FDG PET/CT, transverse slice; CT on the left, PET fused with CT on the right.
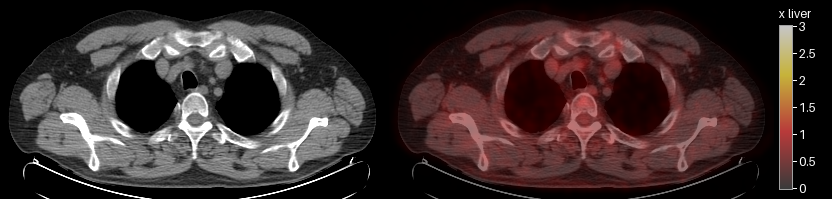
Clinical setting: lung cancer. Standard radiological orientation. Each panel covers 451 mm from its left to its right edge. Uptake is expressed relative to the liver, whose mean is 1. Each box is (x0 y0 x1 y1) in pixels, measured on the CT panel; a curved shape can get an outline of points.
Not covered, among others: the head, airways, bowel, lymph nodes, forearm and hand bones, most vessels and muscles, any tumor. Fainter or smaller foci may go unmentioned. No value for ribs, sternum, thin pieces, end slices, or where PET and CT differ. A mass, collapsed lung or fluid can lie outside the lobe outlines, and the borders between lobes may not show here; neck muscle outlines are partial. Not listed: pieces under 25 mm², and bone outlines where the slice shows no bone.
The slice passes through the chest.
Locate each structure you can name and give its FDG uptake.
[{"structure": "left upper lobe", "location": "(217 63 278 135)", "uptake": "mean uptake 0.2 times the liver's"}, {"structure": "right upper lobe", "location": "(117 60 175 131)", "uptake": "mean uptake 0.3 times the liver's"}, {"structure": "left deep back muscles", "location": "(199 136 226 160)", "uptake": "mean uptake 0.4 times the liver's"}, {"structure": "right deep back muscles", "location": "(162 133 189 160)", "uptake": "mean uptake 0.5 times the liver's"}, {"structure": "left clavicle", "location": "(210 43 226 57)"}, {"structure": "right clavicle", "location": "(165 43 178 54)"}, {"structure": "left scapula", "location": "outline 314,117 326,118 327,123 324,126 315,126 298,146 295,152 297,168 289,168 291,151 288,147 267,150 274,145 290,143 300,138"}, {"structure": "right scapula", "location": "outline 69,112 81,115 91,133 122,142 119,144 111,140 99,140 94,144 98,160 96,169 89,165 91,151 79,129 60,117 61,114", "uptake": "mean uptake 0.5 times the liver's"}, {"structure": "sternum", "location": "(169 30 220 45)"}, {"structure": "vertebrae (parts of two levels)", "location": "(178 93 211 157) and (214 133 223 142)", "uptake": "mean uptake 0.8 times the liver's"}, {"structure": "right ribs", "location": "(107 69 118 97) and (176 104 179 111) and (114 120 130 136) and (155 130 168 141)"}, {"structure": "left ribs", "location": "(272 67 285 91) and (271 111 286 133) and outline 220,125 244,138 246,140 245,142 247,144 249,143 251,147 237,144 226,138"}]